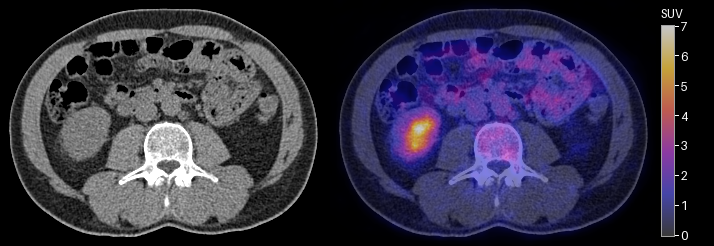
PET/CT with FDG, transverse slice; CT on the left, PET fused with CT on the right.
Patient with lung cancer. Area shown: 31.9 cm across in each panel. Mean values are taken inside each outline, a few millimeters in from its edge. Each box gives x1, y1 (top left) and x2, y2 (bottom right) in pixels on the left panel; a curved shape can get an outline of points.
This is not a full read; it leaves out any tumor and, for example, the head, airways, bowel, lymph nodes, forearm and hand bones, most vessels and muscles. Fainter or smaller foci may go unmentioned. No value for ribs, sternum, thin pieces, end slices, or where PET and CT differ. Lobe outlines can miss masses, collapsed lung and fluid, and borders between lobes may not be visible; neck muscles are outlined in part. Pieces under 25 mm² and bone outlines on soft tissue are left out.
Abdomen.
Anatomy and uptake:
Right kidney: x1=61 y1=106 x2=109 y2=157; SUVmean 4.0
Aorta: x1=161 y1=101 x2=180 y2=114; SUVmean 1.9
Inferior vena cava: x1=135 y1=103 x2=157 y2=120; SUVmean 1.8
Left deep back muscles: x1=173 y1=178 x2=243 y2=221; SUVmean 0.6
Right deep back muscles: x1=93 y1=182 x2=163 y2=224; SUVmean 0.6
Left psoas: x1=190 y1=123 x2=226 y2=167; SUVmean 0.7
Right psoas: x1=107 y1=126 x2=142 y2=168; SUVmean 0.8
Vertebrae (parts of two levels): x1=120 y1=123 x2=217 y2=185 and x1=175 y1=177 x2=182 y2=184 and x1=156 y1=178 x2=162 y2=184; SUVmean 2.1
Increased uptake in or close to the right kidney lies at x1=78 y1=119 x2=102 y2=149; peak above SUV 7, the top of the scale.